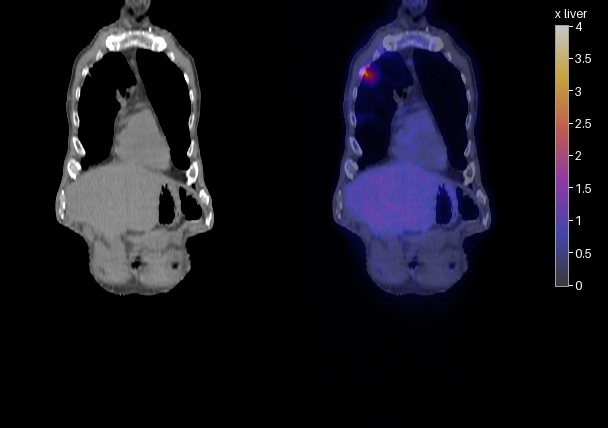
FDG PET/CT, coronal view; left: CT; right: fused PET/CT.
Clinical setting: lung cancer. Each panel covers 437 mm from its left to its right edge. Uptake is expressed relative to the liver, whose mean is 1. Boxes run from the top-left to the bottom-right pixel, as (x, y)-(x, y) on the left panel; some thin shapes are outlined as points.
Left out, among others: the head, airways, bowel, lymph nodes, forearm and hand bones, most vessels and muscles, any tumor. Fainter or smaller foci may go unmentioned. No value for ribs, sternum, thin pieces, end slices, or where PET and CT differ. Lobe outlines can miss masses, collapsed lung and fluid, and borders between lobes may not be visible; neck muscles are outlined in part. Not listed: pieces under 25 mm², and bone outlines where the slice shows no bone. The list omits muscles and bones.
The plane lies in the front part of the trunk.
[{"structure": "liver", "location": "(68, 162)-(167, 240) and (111, 253)-(118, 255)", "uptake": "mean uptake on this slice 0.9 times the whole liver's mean"}, {"structure": "left upper lobe", "location": "(136, 50)-(190, 168)", "uptake": "mean uptake 0.1 times the liver's"}, {"structure": "stomach", "location": "(157, 181)-(179, 224)", "uptake": "mean uptake 0.6 times the liver's"}, {"structure": "myocardium", "location": "(149, 134)-(171, 168)"}, {"structure": "left ventricle", "location": "(155, 144)-(167, 165)"}, {"structure": "right ventricle", "location": "(116, 106)-(159, 168)", "uptake": "mean uptake 0.7 times the liver's"}]
A focus of increased uptake lies in the chest, right of the midline, at (83, 62)-(99, 83); peak uptake 2.7 times the liver's mean.